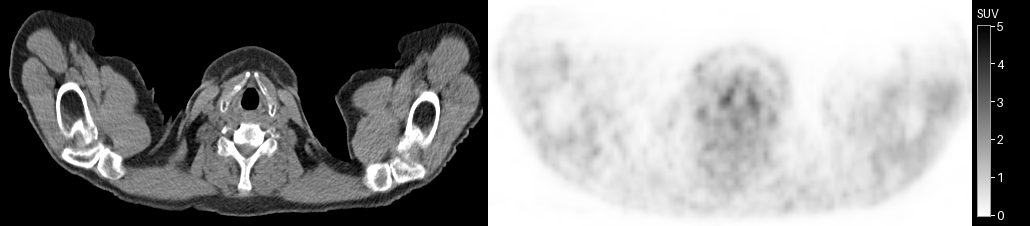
[18F]FDG PET/CT, axial slice; CT on the left, PET in inverted gray scale on the right.
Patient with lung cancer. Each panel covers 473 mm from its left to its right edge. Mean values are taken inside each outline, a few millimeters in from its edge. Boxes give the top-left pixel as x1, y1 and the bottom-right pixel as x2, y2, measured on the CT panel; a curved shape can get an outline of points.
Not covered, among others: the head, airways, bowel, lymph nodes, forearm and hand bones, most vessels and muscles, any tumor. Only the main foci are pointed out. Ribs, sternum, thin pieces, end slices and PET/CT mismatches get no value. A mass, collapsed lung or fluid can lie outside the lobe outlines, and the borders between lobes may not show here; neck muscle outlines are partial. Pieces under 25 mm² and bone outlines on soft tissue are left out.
Level of the middle cervical spine.
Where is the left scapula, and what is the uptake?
At x1=389 y1=157 x2=425 y2=182; SUVmean about 0.8.
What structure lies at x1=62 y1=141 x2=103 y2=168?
Right scapula, SUVmean about 0.8.
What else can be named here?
Cervical vertebrae (parts of two levels): x1=235 y1=124 x2=279 y2=143 and x1=221 y1=126 x2=228 y2=133 and outline 221,137 231,141 244,158 251,157 260,148 258,141 263,143 274,137 272,153 261,153 249,168 251,187 238,187 243,168 232,154 218,153; SUVmean about 1.6
Right clavicle: x1=97 y1=148 x2=124 y2=176; SUVmean about 0.7
Left deep back muscles (part): x1=253 y1=161 x2=280 y2=190; SUVmean about 0.9
Right humerus: x1=56 y1=82 x2=97 y2=145; SUVmean about 0.3
Left clavicle: x1=365 y1=164 x2=391 y2=189; SUVmean about 0.7
Left humerus: x1=397 y1=91 x2=439 y2=159; SUVmean about 0.6
Right deep back muscles (part): x1=206 y1=160 x2=234 y2=185; SUVmean about 1.2